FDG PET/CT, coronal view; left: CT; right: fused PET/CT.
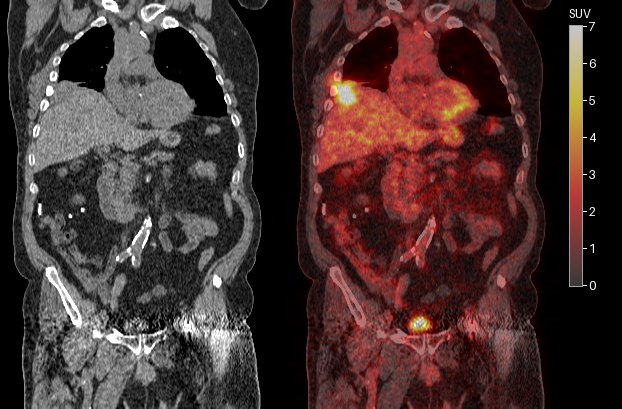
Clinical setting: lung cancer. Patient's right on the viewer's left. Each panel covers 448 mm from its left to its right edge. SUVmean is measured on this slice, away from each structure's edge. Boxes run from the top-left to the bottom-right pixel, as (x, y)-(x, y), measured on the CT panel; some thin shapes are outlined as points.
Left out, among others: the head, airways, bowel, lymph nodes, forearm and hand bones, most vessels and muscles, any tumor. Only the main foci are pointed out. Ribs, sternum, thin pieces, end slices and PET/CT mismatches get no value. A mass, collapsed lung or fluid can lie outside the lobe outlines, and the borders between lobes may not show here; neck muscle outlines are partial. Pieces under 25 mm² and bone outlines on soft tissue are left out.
The plane lies in the middle of the trunk.
| Structure | Location | Uptake |
|---|---|---|
| urinary bladder | (123, 319)-(146, 335) | peak above SUV 7, the top of the scale |
| right kidney | (73, 195)-(83, 202) | - |
| liver | (34, 88)-(163, 172) | SUVmean 2.8 |
| left lower lobe | (196, 109)-(225, 115) | - |
| right middle lobe | (59, 68)-(102, 91) | SUVmean 1.1 |
| left upper lobe | (154, 28)-(225, 110) | SUVmean 0.5 |
| right upper lobe | (60, 24)-(113, 74) | SUVmean 0.5 |
| pancreas | (116, 165)-(136, 202) and (146, 150)-(173, 160) | SUVmean 1.9 |
| stomach | (159, 131)-(179, 147) | SUVmean 3.1; within 1 cm of its outline or inside it: peak SUV 4.7 in this picture |
| myocardium | outline (154, 79) (171, 79) (181, 84) (192, 99) (193, 110) (181, 123) (171, 127) (156, 127) (147, 121) (145, 111) (156, 120) (169, 120) (176, 116) (184, 106) (182, 96) (175, 87) (167, 83) (149, 85) (150, 81) | SUVmean 2.3 |
| left atrium | (142, 90)-(145, 106) | - |
| right atrium | (106, 84)-(139, 119) | SUVmean 2.2 |
| left ventricle | (145, 84)-(183, 119) | SUVmean 3.1 |
| aorta | (123, 34)-(148, 63) and (131, 218)-(151, 249) | SUVmean 1.9 |
| left external iliac or femoral artery | (182, 311)-(195, 331) | - |
| left common iliac artery | (131, 250)-(140, 267) | SUVmean 1.7 |
| right common iliac artery | (116, 248)-(133, 262) | SUVmean 2.0 |
| right external iliac artery | (100, 310)-(105, 316) | - |
| right external iliac or femoral vein | (101, 315)-(107, 325) | - |
| inferior vena cava | (121, 235)-(125, 241) and (122, 218)-(128, 222) | - |
| portal and splenic vein | (120, 159)-(139, 170) and (100, 144)-(108, 153) and (147, 159)-(155, 164) | - |
| pulmonary artery | (126, 56)-(151, 74) | SUVmean 2.1 |
| right gluteus medius | (39, 289)-(52, 327) | SUVmean 0.8 |
| right gluteus minimus | (49, 283)-(64, 327) | SUVmean 1.0 |
| left iliopsoas | (193, 283)-(219, 316) | SUVmean 1.0 |
| right iliopsoas | outline (62, 280) (67, 281) (80, 295) (92, 302) (97, 311) (97, 324) (90, 327) (86, 327) (83, 324) (82, 315) (68, 291) (65, 290) and (65, 349)-(85, 370) | SUVmean 1.1 |
| left pubic bone | (143, 330)-(165, 354) | SUVmean 1.5 |
| left ilium | (213, 274)-(220, 286) | - |
| right ilium | outline (48, 266) (55, 268) (58, 279) (80, 315) (80, 325) (73, 324) (59, 291) (48, 279) (46, 275) | SUVmean 1.2 |
| right pubic bone | (106, 328)-(140, 354) | SUVmean 1.6 |
| right hip bone around the acetabulum | (93, 328)-(101, 337) | - |
| left clavicle | (141, 4)-(163, 22) | SUVmean 0.9 |
| right clavicle | (102, 0)-(117, 12) | SUVmean 0.5 |
| right ribs | (92, 17)-(105, 25) and (74, 32)-(82, 38) and (60, 43)-(67, 50) and (53, 58)-(59, 65) and (50, 73)-(55, 80) and (46, 86)-(52, 95) and (40, 99)-(47, 110) and (33, 126)-(38, 136) and (29, 154)-(33, 164) and (30, 182)-(36, 192) | - |
| left ribs | (164, 17)-(177, 27) and (189, 30)-(195, 37) and (199, 43)-(207, 50) and (206, 54)-(214, 65) and (215, 75)-(222, 83) and (224, 94)-(229, 104) and (231, 114)-(238, 127) and (238, 143)-(242, 157) and (232, 171)-(238, 181) | - |
There is also increased uptake at (46, 79)-(71, 106) (peak above SUV 7, the top of the scale).